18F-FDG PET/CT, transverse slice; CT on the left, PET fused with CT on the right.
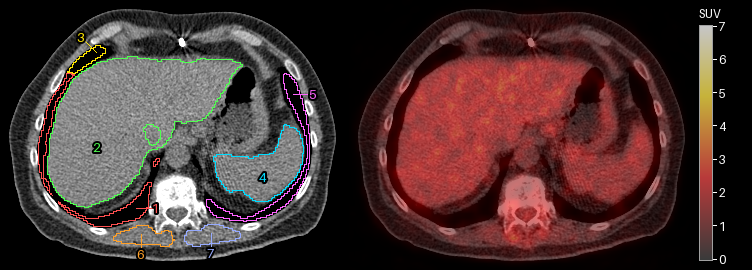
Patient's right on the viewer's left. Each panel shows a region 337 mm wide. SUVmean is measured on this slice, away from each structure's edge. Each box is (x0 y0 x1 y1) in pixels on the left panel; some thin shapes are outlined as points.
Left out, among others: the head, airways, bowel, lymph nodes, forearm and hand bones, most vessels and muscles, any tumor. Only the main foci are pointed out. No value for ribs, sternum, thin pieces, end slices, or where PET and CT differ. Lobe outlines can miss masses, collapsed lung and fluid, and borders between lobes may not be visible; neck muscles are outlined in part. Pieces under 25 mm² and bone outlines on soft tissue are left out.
Lower chest and upper abdomen.
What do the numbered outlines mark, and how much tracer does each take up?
1: lower lobe of the right lung
2: liver, mean SUV 2.2
3: middle lobe of the right lung
4: spleen, mean SUV 1.8, below the liver
5: lower lobe of the left lung
6: right paraspinal muscles, mean SUV 1.6
7: left paraspinal muscles, mean SUV 1.4
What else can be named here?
Stomach with its contents: (192 65 268 155); mean SUV 1.1, below the liver
Aorta: (166 144 189 167); mean SUV 1.3, below the liver
IVC: (144 125 159 144)
Vertebra: (155 176 200 232); mean SUV 1.8
Right ribs: (52 70 65 90) and (36 114 43 129) and (30 148 37 164) and (43 190 57 210) and (149 206 154 215) and (90 227 105 234)
Left ribs: (287 64 299 78) and (304 101 312 113) and (310 131 316 146) and (297 176 311 198) and (198 203 206 215) and (243 222 260 229)